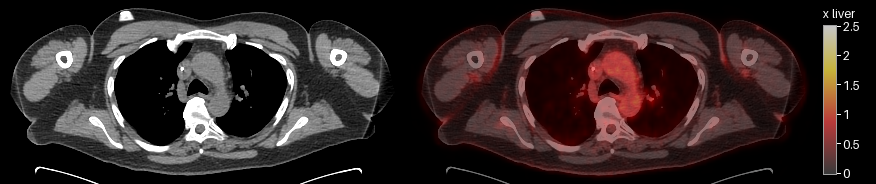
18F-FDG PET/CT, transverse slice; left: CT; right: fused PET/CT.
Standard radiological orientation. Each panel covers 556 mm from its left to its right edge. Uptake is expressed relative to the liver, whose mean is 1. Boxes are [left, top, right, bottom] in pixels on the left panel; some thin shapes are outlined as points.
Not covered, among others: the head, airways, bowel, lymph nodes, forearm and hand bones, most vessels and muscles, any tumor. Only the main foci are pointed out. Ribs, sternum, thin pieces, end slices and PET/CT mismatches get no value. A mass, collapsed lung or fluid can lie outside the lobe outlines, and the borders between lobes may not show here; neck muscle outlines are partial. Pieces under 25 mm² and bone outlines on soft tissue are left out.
The slice passes through the chest.
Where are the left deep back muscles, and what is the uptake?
At [204, 139, 228, 151]; mean uptake 0.3 times the liver's.
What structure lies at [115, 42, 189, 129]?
Right upper lobe, mean uptake 0.2 times the liver's.
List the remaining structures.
Left scapula: outline 301,117 305,117 307,121 302,126 294,129 283,143 277,144
Right deep back muscles: [175, 141, 197, 154]; mean uptake 0.3 times the liver's
Vertebrae (parts of two levels): [188, 101, 210, 118] and outline 184,112 187,117 206,121 207,126 223,139 207,137 201,141 186,140 184,138 189,133 191,124 184,118; mean uptake 0.4 times the liver's
Right ribs: [139, 38, 156, 48] and [114, 56, 124, 68] and [107, 77, 113, 96] and [113, 106, 123, 127] and [186, 123, 188, 128] and [137, 141, 168, 150]
Left upper lobe: [225, 45, 285, 128]; mean uptake 0.2 times the liver's
Left humerus: [330, 49, 346, 65]; mean uptake 0.2 times the liver's
Right lower lobe: [137, 117, 183, 144]; mean uptake 0.3 times the liver's
Left ribs: [247, 42, 261, 48] and [270, 54, 285, 64] and [287, 70, 293, 88] and [274, 99, 286, 125] and [209, 120, 222, 134]
Sternum: [180, 30, 226, 41]
Right humerus: [56, 51, 72, 67]; mean uptake 0.2 times the liver's
Aorta: [193, 53, 229, 116]; mean uptake 0.9 times the liver's
Left lower lobe: [216, 116, 259, 137]; mean uptake 0.3 times the liver's
Right scapula: outline 92,116 96,117 101,122 110,138 114,142 120,144 121,147 114,145 104,131 89,120 89,118